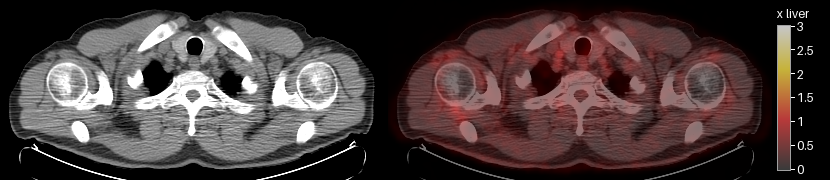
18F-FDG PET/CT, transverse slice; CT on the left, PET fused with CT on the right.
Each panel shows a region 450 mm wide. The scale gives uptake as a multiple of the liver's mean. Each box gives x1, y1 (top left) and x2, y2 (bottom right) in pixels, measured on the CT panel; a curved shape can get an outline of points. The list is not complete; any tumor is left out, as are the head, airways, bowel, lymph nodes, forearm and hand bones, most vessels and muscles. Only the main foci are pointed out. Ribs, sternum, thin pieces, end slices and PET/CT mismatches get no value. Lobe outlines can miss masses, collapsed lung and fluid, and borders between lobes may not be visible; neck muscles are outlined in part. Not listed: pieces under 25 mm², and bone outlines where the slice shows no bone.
Level of the thoracic inlet.
On this slice:
- Upper lobe of the left lung: x1=224 y1=77 x2=239 y2=94
- Upper lobe of the right lung: x1=143 y1=62 x2=168 y2=94
- Left lobe of the thyroid: x1=200 y1=35 x2=216 y2=62
- Right lobe of the thyroid: x1=172 y1=33 x2=192 y2=61
- Left paraspinal muscles: x1=197 y1=108 x2=220 y2=136; about 0.3 x liver
- Right paraspinal muscles: x1=162 y1=106 x2=186 y2=134; about 0.4 x liver
- Left clavicle: outline 217,27 235,34 248,51 251,61 245,60 220,40 214,30; about 0.3 x liver
- Right clavicle: x1=138 y1=25 x2=172 y2=52; about 0.3 x liver
- Left humerus: x1=297 y1=62 x2=337 y2=110; about 0.1 x liver
- Right humerus: x1=47 y1=62 x2=87 y2=107; about 0.2 x liver
- Left scapula: x1=272 y1=74 x2=308 y2=108 and x1=297 y1=121 x2=316 y2=140; about 0.3 x liver
- Right scapula: x1=76 y1=73 x2=112 y2=109 and x1=70 y1=121 x2=88 y2=140; about 0.3 x liver
- Vertebrae (parts of two levels): x1=178 y1=71 x2=207 y2=82 and outline 189,84 203,87 210,97 217,99 222,105 222,110 208,105 201,106 194,115 192,134 188,132 190,110 186,106 178,103 168,108 162,107 167,98
- Right ribs: x1=129 y1=72 x2=143 y2=88 and outline 174,79 177,81 176,89 161,99 158,104 150,108 138,106 137,103 140,100 158,95 166,90
- Left ribs: x1=242 y1=78 x2=255 y2=93 and outline 209,80 226,96 239,103 249,105 250,109 245,112 236,112 229,108 217,94 208,88